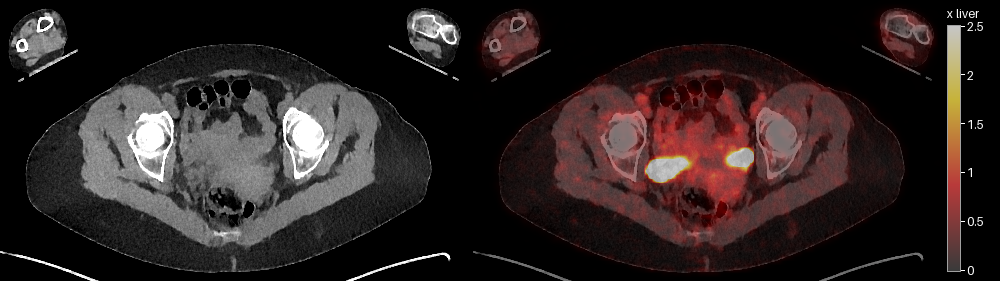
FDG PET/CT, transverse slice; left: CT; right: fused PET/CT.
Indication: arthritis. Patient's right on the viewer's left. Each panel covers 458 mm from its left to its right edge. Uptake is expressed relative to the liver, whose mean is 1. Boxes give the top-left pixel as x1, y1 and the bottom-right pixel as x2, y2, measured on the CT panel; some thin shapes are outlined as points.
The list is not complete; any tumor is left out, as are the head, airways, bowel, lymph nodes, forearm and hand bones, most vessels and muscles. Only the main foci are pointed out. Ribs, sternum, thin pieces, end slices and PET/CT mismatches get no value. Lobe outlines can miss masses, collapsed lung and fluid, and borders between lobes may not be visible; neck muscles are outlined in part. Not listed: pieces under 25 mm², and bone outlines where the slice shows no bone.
The slice passes through the pelvis.
Left external iliac or femoral artery: x1=286 y1=94 x2=293 y2=102. Right external iliac or femoral artery: x1=163 y1=94 x2=173 y2=103. Left external iliac or femoral vein: x1=277 y1=100 x2=288 y2=114. Right external iliac or femoral vein: x1=169 y1=101 x2=177 y2=114. The left gluteus maximus is at outline 367,158 371,161 371,177 362,187 301,214 269,236 256,240 250,237 260,218 281,201 330,180, mean uptake 0.2 times the liver's. Right gluteus maximus outline 87,160 110,177 162,195 178,208 193,214 202,221 209,239 201,242 139,208 90,190 84,179: mean uptake 0.2 times the liver's. The left gluteus medius is at x1=334 y1=111 x2=373 y2=173, mean uptake 0.2 times the liver's. Right gluteus medius, x1=81 y1=111 x2=120 y2=174, mean uptake 0.2 times the liver's. The left gluteus minimus is at outline 343,108 351,112 350,130 333,162 328,167 320,168 324,154 334,140, mean uptake 0.3 times the liver's. Right gluteus minimus outline 113,120 119,123 136,160 136,168 124,162 110,137: mean uptake 0.3 times the liver's. Left iliopsoas x1=295 y1=88 x2=334 y2=111: mean uptake 0.2 times the liver's. The right iliopsoas is at x1=124 y1=88 x2=165 y2=111, mean uptake 0.3 times the liver's. The left ilium and acetabulum are at x1=282 y1=107 x2=327 y2=179, mean uptake 0.3 times the liver's. The right acetabulum is at x1=130 y1=110 x2=174 y2=181, mean uptake 0.3 times the liver's. The coccyx or lowest sacrum is at x1=219 y1=231 x2=238 y2=241. Left femur x1=291 y1=117 x2=326 y2=152: mean uptake 0.1 times the liver's. Right femur: x1=133 y1=122 x2=166 y2=152.
There is also increased uptake at x1=173 y1=157 x2=215 y2=182 and x1=254 y1=148 x2=280 y2=167 (highest among them: peak above 2.5 times the liver's mean, the top of the scale).